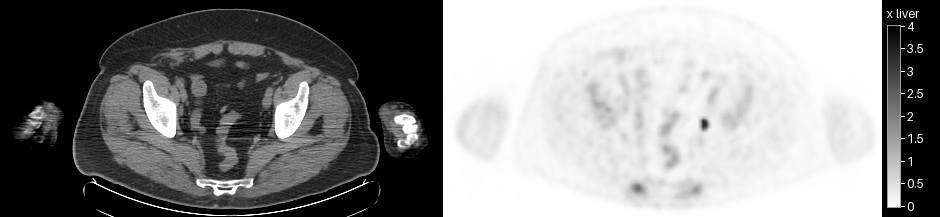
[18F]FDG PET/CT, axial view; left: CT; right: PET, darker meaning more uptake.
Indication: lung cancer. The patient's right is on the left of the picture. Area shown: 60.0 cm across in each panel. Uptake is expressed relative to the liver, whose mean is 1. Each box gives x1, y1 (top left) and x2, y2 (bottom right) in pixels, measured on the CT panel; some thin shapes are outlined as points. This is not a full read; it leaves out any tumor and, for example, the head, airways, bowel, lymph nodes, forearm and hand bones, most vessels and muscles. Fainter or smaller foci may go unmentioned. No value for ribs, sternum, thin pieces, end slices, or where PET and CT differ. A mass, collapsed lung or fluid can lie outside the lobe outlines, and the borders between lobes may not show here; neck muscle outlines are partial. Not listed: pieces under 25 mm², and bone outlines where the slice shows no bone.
The slice passes through the pelvis.
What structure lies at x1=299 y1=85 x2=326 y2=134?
Left gluteus minimus, mean uptake 0.3 times the liver's.
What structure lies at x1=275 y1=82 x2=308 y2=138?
Left ilium, mean uptake 0.7 times the liver's.
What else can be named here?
Right iliopsoas: x1=138 y1=68 x2=178 y2=101; mean uptake 0.4 times the liver's
Right gluteus medius: x1=102 y1=86 x2=134 y2=136; mean uptake 0.4 times the liver's
Left iliopsoas: x1=272 y1=69 x2=311 y2=103; mean uptake 0.3 times the liver's
Left iliac vein: x1=262 y1=93 x2=271 y2=108
Left gluteus maximus: x1=254 y1=139 x2=344 y2=194; mean uptake 0.3 times the liver's
Right ilium: x1=143 y1=81 x2=175 y2=137; mean uptake 0.9 times the liver's
Right gluteus maximus: x1=107 y1=134 x2=195 y2=193; mean uptake 0.3 times the liver's
Right iliac vein: x1=180 y1=88 x2=186 y2=101
Left iliac artery: x1=266 y1=87 x2=272 y2=94
Sacrum: x1=197 y1=179 x2=252 y2=194; mean uptake 0.4 times the liver's
Left gluteus medius: x1=293 y1=87 x2=346 y2=147; mean uptake 0.3 times the liver's
Right iliac artery: x1=175 y1=80 x2=182 y2=88
Right gluteus minimus: outline 129,82 136,86 140,109 154,132 140,126 129,111 126,103 126,85; mean uptake 0.3 times the liver's
There is also increased uptake at x1=258 y1=119 x2=264 y2=129 (peak uptake 3.5 times the liver's mean), outside the named organs.